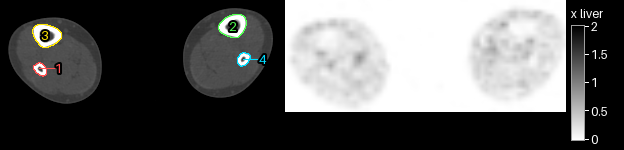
FDG PET/CT, transverse slice (bone window); CT on the left, PET in inverted gray scale on the right.
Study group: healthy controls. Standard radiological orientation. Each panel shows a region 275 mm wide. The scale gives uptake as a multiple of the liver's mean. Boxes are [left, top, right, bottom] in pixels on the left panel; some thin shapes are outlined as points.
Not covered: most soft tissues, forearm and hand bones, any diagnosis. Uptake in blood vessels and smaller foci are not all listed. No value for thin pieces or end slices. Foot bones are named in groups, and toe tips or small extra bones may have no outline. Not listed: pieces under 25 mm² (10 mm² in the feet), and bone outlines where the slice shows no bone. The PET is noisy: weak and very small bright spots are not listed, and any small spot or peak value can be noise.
The slice passes through the lower legs.
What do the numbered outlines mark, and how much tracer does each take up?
1: right fibula
2: left tibia, mean uptake 0.1 times the liver's
3: right tibia, mean uptake 0.1 times the liver's
4: left fibula